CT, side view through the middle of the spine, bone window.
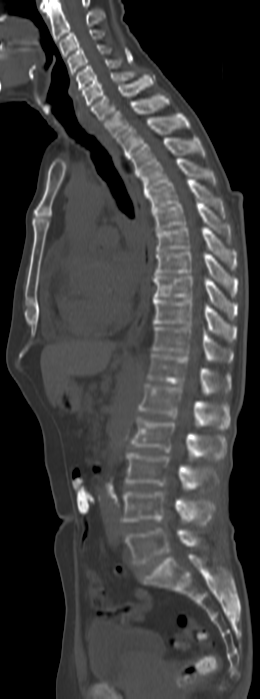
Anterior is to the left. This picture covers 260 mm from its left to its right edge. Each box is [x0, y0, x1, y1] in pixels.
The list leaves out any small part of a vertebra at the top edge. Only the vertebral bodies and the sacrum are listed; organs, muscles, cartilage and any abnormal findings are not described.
The vertebral bodies shown are:
- C2: [47, 0, 69, 41] (cut by the top edge)
- C3: [60, 36, 77, 52]
- C4: [67, 51, 86, 69]
- C5: [76, 68, 94, 85]
- C6: [83, 83, 102, 100]
- C7: [93, 100, 111, 117]
- T1: [106, 115, 127, 134]
- T2: [120, 129, 140, 150]
- T3: [132, 147, 153, 169]
- T4: [140, 165, 166, 187]
- T5: [150, 185, 178, 208]
- T6: [155, 207, 184, 229]
- T7: [157, 229, 189, 250]
- T8: [159, 252, 192, 272]
- T9: [156, 276, 192, 296]
- T10: [156, 301, 192, 323]
- T11: [154, 327, 190, 352]
- T12: [151, 355, 187, 383]
- L1: [141, 387, 181, 413]
- L2: [134, 420, 173, 447]
- L3: [128, 453, 167, 482]
- L4: [125, 492, 163, 521]
- L5: [127, 530, 167, 563]
- Sacrum and coccyx: [141, 555, 240, 674]